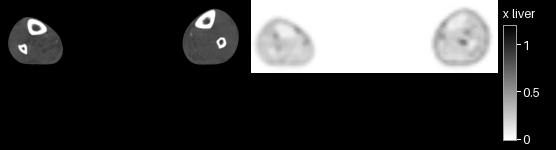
PET/CT with FDG, axial slice (bone window); left: CT; right: PET, darker meaning more uptake.
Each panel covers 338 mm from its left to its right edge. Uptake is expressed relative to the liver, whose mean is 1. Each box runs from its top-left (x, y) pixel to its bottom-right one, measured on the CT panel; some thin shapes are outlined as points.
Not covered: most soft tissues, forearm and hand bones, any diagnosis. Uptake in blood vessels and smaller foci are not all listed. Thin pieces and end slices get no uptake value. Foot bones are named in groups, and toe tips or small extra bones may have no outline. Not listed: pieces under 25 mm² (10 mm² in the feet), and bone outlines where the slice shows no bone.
Lower legs.
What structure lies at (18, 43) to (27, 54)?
Right fibula.
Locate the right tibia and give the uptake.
At (26, 18) to (46, 35); mean uptake 0.2 times the liver's.
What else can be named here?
Left tibia: (195, 9) to (215, 29); mean uptake 0.1 times the liver's
Left fibula: (216, 37) to (226, 48)